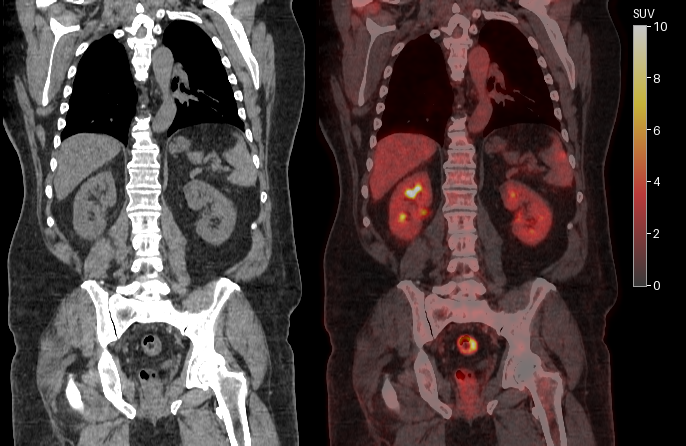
[18F]FDG PET/CT, coronal slice; CT on the left, PET fused with CT on the right.
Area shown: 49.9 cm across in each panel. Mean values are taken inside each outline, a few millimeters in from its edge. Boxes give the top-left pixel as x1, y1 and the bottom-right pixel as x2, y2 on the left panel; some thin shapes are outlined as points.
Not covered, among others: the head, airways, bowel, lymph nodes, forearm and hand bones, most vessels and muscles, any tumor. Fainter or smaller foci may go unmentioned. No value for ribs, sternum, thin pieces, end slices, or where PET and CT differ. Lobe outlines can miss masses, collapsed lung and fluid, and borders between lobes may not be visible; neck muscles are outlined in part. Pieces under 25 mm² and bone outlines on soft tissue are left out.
The plane lies in the back part of the trunk.
The left kidney is at x1=183 y1=178 x2=235 y2=244, SUVmean 2.7, similar to the liver. The right kidney is at x1=73 y1=171 x2=115 y2=237, SUVmean 3.1, above the liver. Liver x1=53 y1=133 x2=120 y2=198: SUVmean 2.4. Left lower lobe, x1=168 y1=66 x2=243 y2=135 and x1=171 y1=79 x2=176 y2=90 and x1=174 y1=58 x2=179 y2=62, SUVmean 0.6, well below the liver. Right lower lobe x1=61 y1=61 x2=135 y2=144: SUVmean 0.6, well below the liver. Left upper lobe, x1=163 y1=21 x2=229 y2=85, SUVmean 0.6, well below the liver. The right upper lobe is at x1=74 y1=35 x2=126 y2=85, SUVmean 0.5, well below the liver. Spleen x1=221 y1=131 x2=256 y2=186 and x1=186 y1=150 x2=203 y2=163: SUVmean 1.9, below the liver. Stomach, x1=169 y1=136 x2=187 y2=151, SUVmean 0.9, well below the liver. The aorta is at x1=152 y1=45 x2=176 y2=132, SUVmean 1.9, below the liver. The portal and splenic vein is at x1=212 y1=159 x2=228 y2=170 and x1=209 y1=154 x2=215 y2=156. Pulmonary artery at x1=181 y1=73 x2=187 y2=81. Left deep back muscles, x1=143 y1=0 x2=162 y2=16, SUVmean 1.0. Right deep back muscles, x1=116 y1=0 x2=135 y2=23, SUVmean 0.9. The right gluteus maximus is at x1=40 y1=336 x2=67 y2=398, SUVmean 0.5. Left gluteus medius, x1=225 y1=292 x2=264 y2=366, SUVmean 0.6. The right gluteus medius is at x1=54 y1=287 x2=93 y2=349, SUVmean 0.5. Left gluteus minimus outline 221,318 223,320 224,344 236,360 236,368 219,354 216,347 213,329 214,324: SUVmean 0.7. Left psoas, x1=160 y1=206 x2=186 y2=286, SUVmean 0.4. The left iliopsoas is at x1=188 y1=290 x2=211 y2=310, SUVmean 0.6. The right psoas is at x1=112 y1=206 x2=126 y2=261, SUVmean 0.5. The left ilium and acetabulum are at outline 221,278 227,278 238,287 238,289 233,289 224,301 212,324 213,351 222,357 223,363 221,365 207,363 199,369 198,375 203,381 203,387 186,387 186,374 193,352 193,343 184,333 187,320 189,315 195,315 210,307 214,298 214,290, SUVmean 0.9. Left inferior pubic (ischiopubic) ramus, x1=171 y1=401 x2=180 y2=414, SUVmean 0.9. The right hip bone is at outline 87,280 93,280 100,289 106,292 107,312 115,338 107,342 104,349 110,355 114,364 121,400 134,409 133,417 127,417 115,407 106,398 102,389 97,366 102,356 103,348 97,337 96,308 87,290 81,286, SUVmean 1.1. Sacrum, x1=108 y1=294 x2=185 y2=337, SUVmean 1.3. Right clavicle at x1=65 y1=0 x2=82 y2=2. The left femur is at x1=198 y1=360 x2=250 y2=445, SUVmean 0.9. The right femur is at x1=66 y1=378 x2=81 y2=408. Left scapula outline 204,0 233,0 230,7 231,15 242,26 249,51 256,61 256,88 249,66 239,50 229,26 217,11 205,6: SUVmean 0.9. Right scapula outline 51,17 56,19 58,23 63,24 64,26 77,26 78,29 66,32 58,38 54,45 53,53 51,56 47,87 47,102 43,104 43,91 48,76 51,54 55,41 54,33 51,29 and x1=37 y1=0 x2=56 y2=8: SUVmean 0.7. Vertebrae (parts of 15 levels), x1=136 y1=3 x2=142 y2=11 and x1=157 y1=10 x2=163 y2=18 and x1=132 y1=14 x2=152 y2=25 and x1=132 y1=24 x2=153 y2=43 and x1=124 y1=26 x2=137 y2=34 and x1=133 y1=45 x2=151 y2=62 and x1=132 y1=61 x2=149 y2=76 and x1=137 y1=77 x2=143 y2=79 and x1=134 y1=121 x2=147 y2=128 and x1=132 y1=133 x2=154 y2=148 and x1=128 y1=150 x2=157 y2=167 and x1=127 y1=170 x2=159 y2=186 and x1=127 y1=191 x2=159 y2=209 and x1=129 y1=212 x2=158 y2=232 and x1=132 y1=234 x2=159 y2=254 and x1=131 y1=257 x2=161 y2=272 and x1=148 y1=271 x2=156 y2=277 and x1=139 y1=280 x2=168 y2=298 and x1=116 y1=282 x2=139 y2=295, SUVmean 1.6. Right ribs at x1=114 y1=30 x2=123 y2=37 and x1=127 y1=38 x2=131 y2=48 and x1=76 y1=44 x2=86 y2=55 and x1=68 y1=66 x2=75 y2=78 and x1=63 y1=86 x2=70 y2=97 and x1=60 y1=103 x2=67 y2=113 and x1=57 y1=119 x2=64 y2=128 and x1=54 y1=136 x2=59 y2=148 and x1=51 y1=159 x2=55 y2=170 and x1=46 y1=185 x2=50 y2=197 and x1=47 y1=217 x2=52 y2=226. Left ribs at x1=168 y1=12 x2=201 y2=22 and x1=154 y1=24 x2=160 y2=32 and x1=212 y1=38 x2=221 y2=48 and x1=222 y1=58 x2=229 y2=67 and x1=228 y1=75 x2=235 y2=83 and x1=235 y1=91 x2=241 y2=100 and x1=238 y1=108 x2=244 y2=120 and x1=246 y1=129 x2=251 y2=141 and x1=253 y1=156 x2=258 y2=167 and x1=261 y1=192 x2=265 y2=202 and x1=252 y1=222 x2=255 y2=228.
Increased uptake in or close to the left kidney lies at x1=194 y1=192 x2=199 y2=197, x1=214 y1=229 x2=217 y2=233 and x1=224 y1=217 x2=226 y2=219; highest among them: peak SUV 5.1 in this picture. On PET there is increased uptake at x1=81 y1=212 x2=89 y2=223, x1=87 y1=182 x2=107 y2=198 and x1=103 y1=208 x2=111 y2=214, in or next to the right kidney (brightest of these: peak above SUV 10, the top of the scale).
There is also increased uptake at x1=142 y1=336 x2=160 y2=352 (peak SUV 9.5 in this picture), outside the named organs.